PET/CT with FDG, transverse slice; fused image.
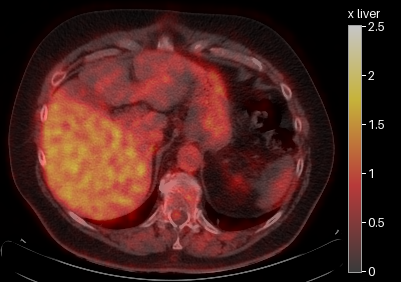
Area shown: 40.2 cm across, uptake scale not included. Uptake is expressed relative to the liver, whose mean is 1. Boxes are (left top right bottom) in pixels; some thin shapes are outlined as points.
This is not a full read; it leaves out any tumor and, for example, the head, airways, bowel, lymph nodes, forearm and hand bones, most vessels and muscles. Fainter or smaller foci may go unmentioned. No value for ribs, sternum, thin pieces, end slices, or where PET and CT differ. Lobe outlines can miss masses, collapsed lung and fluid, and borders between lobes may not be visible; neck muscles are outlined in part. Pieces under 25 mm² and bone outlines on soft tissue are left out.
Level of the lung bases and upper abdomen.
[{"structure": "gallbladder", "location": "(77 84 104 106)"}, {"structure": "liver", "location": "(44 52 205 219)", "uptake": "here 1.0 times the whole liver's mean"}, {"structure": "lower lobe of the left lung", "location": "outline 206,205 217,215 237,220 255,219 272,213 262,222 250,227 224,229 217,220 213,222 210,218"}, {"structure": "lower lobe of the right lung", "location": "outline 154,191 156,197 139,223 121,228 104,225 105,221 117,219 138,209"}, {"structure": "spleen", "location": "(254 156 293 209)", "uptake": "about 0.4 x liver"}, {"structure": "stomach with its contents", "location": "(185 71 232 150)", "uptake": "about 0.8 x liver"}, {"structure": "aorta", "location": "(177 146 202 170)", "uptake": "about 0.8 x liver"}, {"structure": "IVC", "location": "(144 128 162 142)", "uptake": "about 0.9 x liver"}, {"structure": "portal or splenic vein", "location": "(117 106 143 119)"}, {"structure": "left paraspinal muscles", "location": "(182 234 230 256)", "uptake": "about 0.5 x liver"}, {"structure": "right paraspinal muscles", "location": "(120 229 171 252)", "uptake": "about 0.4 x liver"}, {"structure": "vertebrae (parts of two levels)", "location": "(157 180 199 232) and (173 239 181 248)", "uptake": "about 0.7 x liver"}, {"structure": "right ribs", "location": "(52 72 63 85) and (41 106 46 121) and (38 149 45 166) and (141 210 159 226) and (69 212 93 229)"}, {"structure": "left ribs", "location": "(281 84 291 99) and (295 118 300 130) and (296 159 303 175) and (257 211 282 231) and (197 211 218 233)"}]